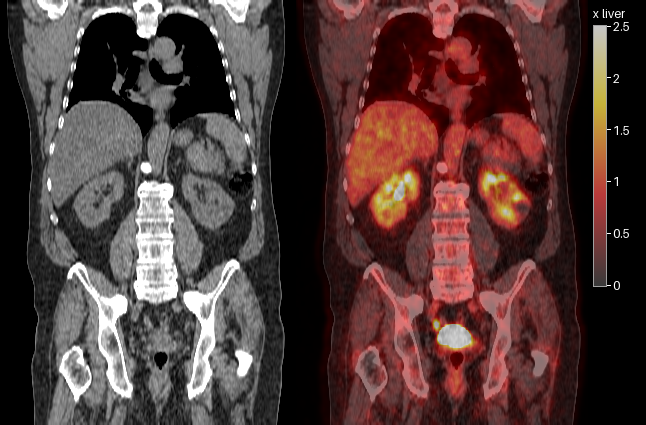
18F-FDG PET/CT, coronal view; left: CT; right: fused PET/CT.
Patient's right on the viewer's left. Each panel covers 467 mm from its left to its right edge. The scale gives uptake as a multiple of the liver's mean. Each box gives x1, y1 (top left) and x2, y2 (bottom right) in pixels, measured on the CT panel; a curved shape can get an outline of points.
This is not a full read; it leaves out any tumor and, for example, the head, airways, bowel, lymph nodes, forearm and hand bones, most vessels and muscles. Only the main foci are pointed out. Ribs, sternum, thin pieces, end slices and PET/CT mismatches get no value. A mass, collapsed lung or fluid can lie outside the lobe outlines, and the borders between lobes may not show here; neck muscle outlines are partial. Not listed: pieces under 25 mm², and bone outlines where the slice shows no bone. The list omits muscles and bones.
The plane lies in the middle of the trunk.
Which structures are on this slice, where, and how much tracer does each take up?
| Structure | Location | Uptake |
|---|---|---|
| left adrenal | x1=177 y1=156 x2=180 y2=165 | - |
| right adrenal | x1=121 y1=156 x2=132 y2=168 | - |
| left kidney | x1=182 y1=175 x2=235 y2=227 | about 1.2 x liver |
| right kidney | x1=74 y1=172 x2=122 y2=227 | about 1.6 x liver |
| liver | x1=51 y1=103 x2=141 y2=208 | here 1.1 times the whole liver's mean |
| lower lobe of the left lung | x1=170 y1=91 x2=234 y2=127 | about 0.3 x liver |
| lower lobe of the right lung | outline 114,75 111,81 112,91 124,91 125,94 128,94 128,99 132,103 141,103 142,106 147,106 148,109 151,109 151,124 145,133 142,133 139,122 133,118 131,112 119,105 118,102 109,102 108,99 81,99 80,102 73,102 67,108 73,87 105,87 | about 0.4 x liver |
| middle lobe of the right lung | x1=73 y1=78 x2=111 y2=86 | - |
| upper lobe of the left lung | x1=158 y1=16 x2=229 y2=96 | about 0.3 x liver |
| upper lobe of the right lung | x1=74 y1=12 x2=146 y2=80 | about 0.3 x liver |
| spleen | x1=200 y1=112 x2=246 y2=165 and x1=186 y1=144 x2=222 y2=171 | about 0.8 x liver |
| stomach with its contents | x1=173 y1=128 x2=192 y2=146 | about 0.7 x liver |
| left atrium | x1=149 y1=91 x2=166 y2=108 | - |
| aorta | x1=147 y1=122 x2=168 y2=174 and x1=155 y1=37 x2=174 y2=58 | about 0.9 x liver |
| portal or splenic vein | x1=208 y1=144 x2=212 y2=149 | - |
| pulmonary artery | x1=165 y1=62 x2=180 y2=74 | about 0.6 x liver |
Increased uptake in or close to the left kidney lies at x1=189 y1=172 x2=208 y2=186, x1=206 y1=209 x2=215 y2=215 and x1=217 y1=194 x2=223 y2=199; brightest of these: peak above the display maximum of 2.5 x liver. On PET there is increased uptake at x1=86 y1=200 x2=96 y2=205, x1=89 y1=184 x2=95 y2=193 and x1=98 y1=172 x2=116 y2=199, in or next to the right kidney (highest among them: peak above the display maximum of 2.5 x liver).
Further areas of uptake in the abdomen or pelvis: x1=142 y1=325 x2=174 y2=346; peak above the display maximum of 2.5 x liver.